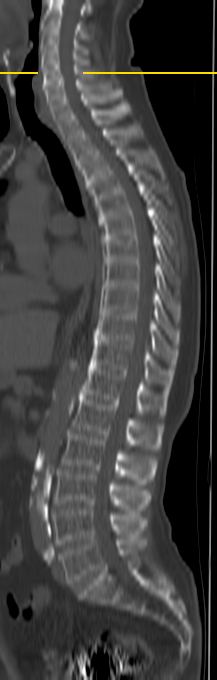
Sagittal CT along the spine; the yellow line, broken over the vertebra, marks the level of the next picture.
The slice is at C5.
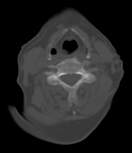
Transverse CT slice, bone window.
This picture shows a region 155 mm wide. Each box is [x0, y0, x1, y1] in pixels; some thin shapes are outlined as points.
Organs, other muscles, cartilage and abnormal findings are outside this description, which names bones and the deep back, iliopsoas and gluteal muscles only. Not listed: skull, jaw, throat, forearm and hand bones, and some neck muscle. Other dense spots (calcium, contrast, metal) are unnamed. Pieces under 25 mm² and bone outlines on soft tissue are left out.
The C5 vertebra is at [45, 58, 95, 104].